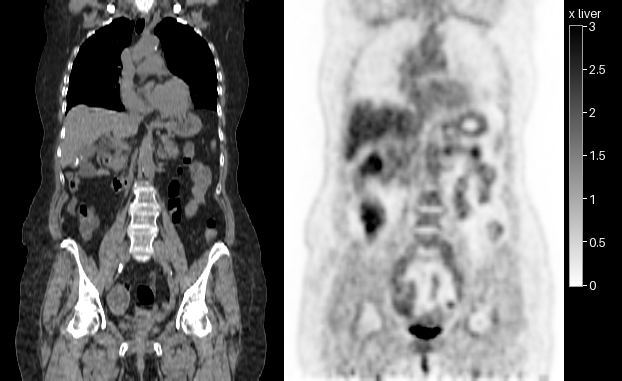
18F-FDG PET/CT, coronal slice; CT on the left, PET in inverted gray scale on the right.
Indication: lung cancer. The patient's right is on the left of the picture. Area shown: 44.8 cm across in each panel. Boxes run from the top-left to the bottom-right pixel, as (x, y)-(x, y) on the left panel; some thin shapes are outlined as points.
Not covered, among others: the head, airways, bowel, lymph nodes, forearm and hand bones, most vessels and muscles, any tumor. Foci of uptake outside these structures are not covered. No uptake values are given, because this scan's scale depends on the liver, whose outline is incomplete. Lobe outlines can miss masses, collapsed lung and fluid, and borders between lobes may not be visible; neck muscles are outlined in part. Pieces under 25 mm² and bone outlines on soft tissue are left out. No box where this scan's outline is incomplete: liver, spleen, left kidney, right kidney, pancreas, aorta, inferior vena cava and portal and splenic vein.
The plane lies in the middle of the trunk.
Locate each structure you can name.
The left adrenal gland is at (158, 153)-(165, 158) and (158, 144)-(160, 149). The urinary bladder is at (147, 325)-(157, 333) and (122, 325)-(128, 327). The gallbladder is at (75, 144)-(96, 158) and (72, 162)-(74, 165). Left lower lobe: (194, 97)-(216, 108). Right lower lobe: (66, 87)-(123, 111). Right middle lobe at (70, 78)-(118, 99). The left upper lobe is at (155, 19)-(216, 99). Right upper lobe at (70, 19)-(132, 83). The stomach is at (165, 112)-(195, 136) and (170, 116)-(175, 121) and (156, 122)-(160, 127). Myocardium at outline (170, 78) (179, 78) (180, 81) (184, 81) (187, 84) (190, 105) (186, 111) (182, 112) (182, 115) (176, 115) (175, 118) (161, 118) (155, 109) (160, 109) (161, 112) (176, 112) (184, 102) (183, 91) (178, 83) (164, 83) (164, 81) (169, 81). The left atrium is at (149, 84)-(161, 105). Right atrium at (120, 87)-(147, 115). Left ventricle: (155, 84)-(183, 111). Left iliac artery at outline (159, 240) (160, 243) (163, 244) (163, 246) (165, 247) (166, 261) (168, 262) (169, 268) (171, 269) (173, 274) (176, 275) (175, 280) (172, 275) (169, 274). Left iliac vein: (152, 240)-(165, 268). The left external iliac vein is at (170, 281)-(178, 296). Right iliac vein at outline (122, 244) (127, 244) (126, 252) (122, 261) (119, 262) (113, 272) (109, 289) (106, 289) (108, 275) (112, 271) (117, 253). Pulmonary artery: (136, 56)-(161, 74). Left gluteus medius at (215, 256)-(236, 318). Right gluteus medius at (43, 250)-(70, 324). The left gluteus minimus is at (205, 278)-(220, 318). The right gluteus minimus is at (59, 272)-(78, 318). Left iliopsoas: outline (163, 209) (165, 209) (169, 221) (173, 225) (173, 230) (179, 237) (179, 243) (182, 244) (186, 268) (190, 269) (192, 262) (198, 259) (199, 256) (206, 256) (204, 268) (189, 289) (182, 289) (180, 286) (172, 268) (172, 262) (167, 258) (166, 250) (164, 249) (162, 233) and (198, 344)-(209, 355). The right iliopsoas is at outline (123, 206) (126, 206) (124, 236) (113, 259) (111, 271) (105, 278) (101, 289) (95, 289) (92, 281) (89, 280) (84, 271) (79, 255) (80, 250) (83, 250) (85, 255) (89, 259) (93, 259) (94, 262) (99, 261) (103, 237) (111, 225) (114, 224) and (72, 340)-(81, 355). Left ilium and acetabulum at outline (215, 244) (223, 244) (228, 250) (228, 255) (224, 252) (214, 262) (206, 278) (204, 290) (206, 311) (197, 311) (196, 308) (193, 311) (188, 311) (184, 318) (179, 319) (179, 327) (176, 327) (177, 315) (186, 290) (189, 290) (196, 283) (206, 268) (211, 250). Left inferior pubic (ischiopubic) ramus: (152, 344)-(161, 355). Right ilium and acetabulum at outline (69, 237) (70, 240) (74, 240) (83, 265) (83, 271) (98, 294) (99, 305) (105, 319) (105, 327) (101, 327) (100, 319) (95, 318) (91, 311) (80, 311) (79, 308) (76, 308) (79, 299) (78, 265) (72, 253) (65, 246) (61, 246) (62, 240) (68, 240). Right inferior pubic (ischiopubic) ramus: (119, 344)-(127, 355). Sacrum at (136, 256)-(147, 261). Left clavicle: (174, 6)-(179, 11). The right clavicle is at (108, 6)-(113, 11). Left femur: (183, 309)-(211, 336). The right femur is at (66, 309)-(98, 336). Vertebrae (parts of four levels): (136, 0)-(152, 8) and (134, 187)-(156, 205) and (129, 209)-(157, 230) and (129, 231)-(155, 252). Right ribs at (104, 19)-(110, 24) and (87, 31)-(93, 36) and (75, 47)-(78, 55) and (68, 62)-(72, 71) and (65, 75)-(68, 83) and (62, 87)-(66, 96) and (62, 103)-(65, 111) and (61, 128)-(64, 136) and (57, 150)-(60, 155) and (60, 175)-(63, 180). Left ribs at (177, 19)-(185, 24) and (195, 28)-(201, 36) and (209, 44)-(213, 52) and (215, 59)-(218, 65) and (217, 72)-(220, 80) and (218, 87)-(221, 96) and (217, 106)-(220, 118) and (218, 131)-(222, 140) and (221, 153)-(223, 165) and (217, 184)-(220, 189).